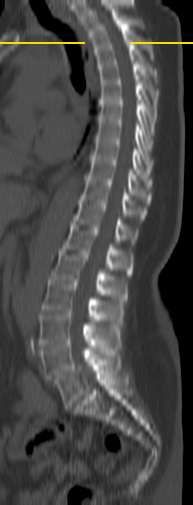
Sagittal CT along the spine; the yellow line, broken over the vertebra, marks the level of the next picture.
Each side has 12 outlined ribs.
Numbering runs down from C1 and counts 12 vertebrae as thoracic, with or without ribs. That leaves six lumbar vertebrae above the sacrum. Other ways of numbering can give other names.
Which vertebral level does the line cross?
The line crosses the T3 vertebral body.
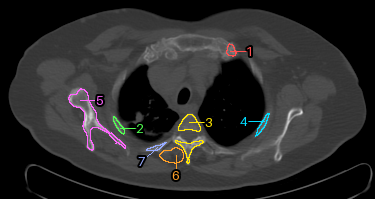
Transverse CT slice, bone window.
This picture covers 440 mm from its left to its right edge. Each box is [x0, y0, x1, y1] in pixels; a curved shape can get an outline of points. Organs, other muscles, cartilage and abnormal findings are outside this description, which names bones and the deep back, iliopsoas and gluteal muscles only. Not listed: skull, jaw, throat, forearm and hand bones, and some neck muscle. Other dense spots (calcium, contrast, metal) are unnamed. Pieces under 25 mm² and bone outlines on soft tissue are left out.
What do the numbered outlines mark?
1: left rib 1
2: right rib 3
3: T3
4: left rib 3
5: right scapula
6: right paraspinal muscles
7: right rib 4
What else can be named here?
Part of T4: [203, 146, 212, 153] and [176, 136, 184, 141] and [165, 146, 172, 150] and [194, 137, 200, 140]
Left rib 2: [250, 59, 262, 82]
Left rib 4: [218, 148, 233, 153]
Right rib 1: [139, 50, 153, 63]
Right rib 2: [112, 73, 124, 97]
Sternum: [168, 34, 214, 51]
Left clavicle: [208, 50, 217, 57]
Right clavicle: [161, 47, 177, 59]
Right humerus: [69, 87, 79, 94]
Left scapula: outline 297,106 302,108 302,113 289,122 280,145 279,159 274,158 275,149 272,146 265,151 245,155 250,147 257,147 279,133 289,109
Left paraspinal muscles: [193, 149, 214, 163]